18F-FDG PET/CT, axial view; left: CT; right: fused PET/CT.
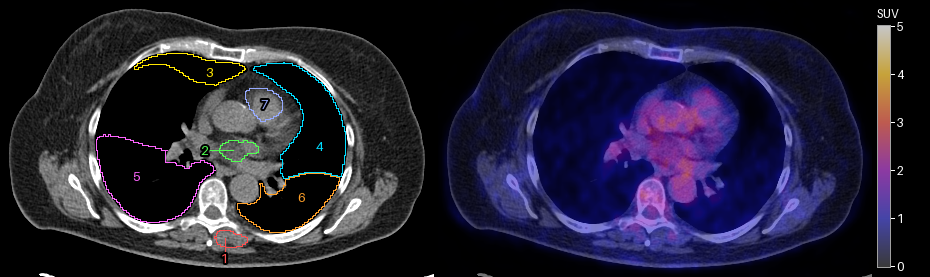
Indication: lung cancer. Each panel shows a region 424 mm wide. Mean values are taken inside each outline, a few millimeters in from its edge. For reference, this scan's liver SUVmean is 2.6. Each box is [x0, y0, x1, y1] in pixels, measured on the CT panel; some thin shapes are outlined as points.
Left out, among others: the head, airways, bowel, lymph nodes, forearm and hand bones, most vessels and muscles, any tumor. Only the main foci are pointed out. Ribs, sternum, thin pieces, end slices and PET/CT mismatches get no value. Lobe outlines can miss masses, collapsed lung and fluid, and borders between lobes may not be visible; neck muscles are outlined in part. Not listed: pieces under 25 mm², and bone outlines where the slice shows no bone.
The slice passes through the chest.
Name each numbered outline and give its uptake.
1: left deep back muscles, SUVmean 1.1
2: left atrium
3: right upper lobe
4: left upper lobe, SUVmean 0.3, well below the liver
5: right lower lobe, SUVmean 0.6, well below the liver
6: left lower lobe, SUVmean 0.8, well below the liver
7: right ventricle, SUVmean 1.6, below the liver
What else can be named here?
Right middle lobe: [97, 65, 213, 149]; SUVmean 0.5, well below the liver
Myocardium: [265, 114, 293, 142]
Right atrium: [199, 93, 218, 119]
Aorta: [213, 102, 248, 132] and [229, 174, 258, 202]; SUVmean 2.1, below the liver
Right deep back muscles: [174, 225, 205, 244]; SUVmean 1.1
Left scapula: [325, 199, 360, 232]
Right scapula: [68, 175, 97, 216]
Sternum: [208, 43, 245, 61]
Vertebra: outline 209,179 221,180 227,196 224,216 238,223 241,232 237,233 228,226 217,227 211,232 201,222 194,222 185,229 180,226 186,217 199,215 200,186; SUVmean 1.9
Right ribs: [126, 45, 167, 70] and [89, 110, 99, 135] and [89, 156, 101, 189] and [119, 213, 174, 232]
Left ribs: [299, 60, 335, 95] and [346, 125, 353, 145] and [339, 166, 350, 193] and outline 322,216 312,229 288,241 273,241 254,233 288,233